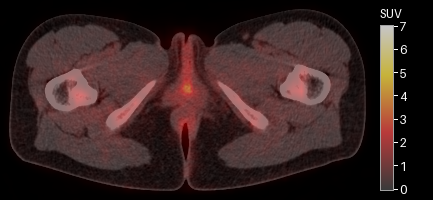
18F-FDG PET/CT, transverse slice; fused image.
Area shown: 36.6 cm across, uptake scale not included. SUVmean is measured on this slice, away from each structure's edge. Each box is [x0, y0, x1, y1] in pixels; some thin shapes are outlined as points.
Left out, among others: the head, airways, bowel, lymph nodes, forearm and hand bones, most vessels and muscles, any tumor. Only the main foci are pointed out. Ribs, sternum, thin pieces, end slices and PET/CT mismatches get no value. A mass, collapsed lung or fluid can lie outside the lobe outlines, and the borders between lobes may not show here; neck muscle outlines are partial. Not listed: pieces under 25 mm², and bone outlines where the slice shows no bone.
Pelvic level.
| Structure | Location | Uptake |
|---|---|---|
| left gluteus maximus | [222, 111, 338, 167] | mean SUV 0.4 |
| right gluteus maximus | [39, 117, 147, 167] | mean SUV 0.4 |
| left ischiopubic ramus and ischium | outline 219,81 232,89 246,106 259,112 267,120 267,125 259,128 249,122 223,93 | mean SUV 1.3 |
| right ischiopubic ramus and ischium | outline 151,81 155,81 152,88 127,119 115,128 109,128 106,125 109,115 132,100 | mean SUV 1.5 |
| left femur | [280, 64, 330, 104] | mean SUV 0.9 |
| right femur | [45, 69, 96, 111] | mean SUV 0.9 |